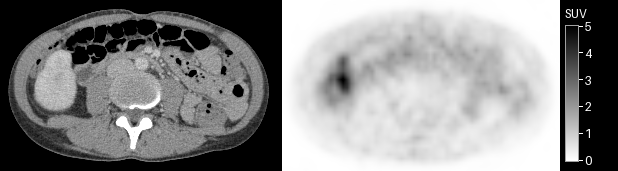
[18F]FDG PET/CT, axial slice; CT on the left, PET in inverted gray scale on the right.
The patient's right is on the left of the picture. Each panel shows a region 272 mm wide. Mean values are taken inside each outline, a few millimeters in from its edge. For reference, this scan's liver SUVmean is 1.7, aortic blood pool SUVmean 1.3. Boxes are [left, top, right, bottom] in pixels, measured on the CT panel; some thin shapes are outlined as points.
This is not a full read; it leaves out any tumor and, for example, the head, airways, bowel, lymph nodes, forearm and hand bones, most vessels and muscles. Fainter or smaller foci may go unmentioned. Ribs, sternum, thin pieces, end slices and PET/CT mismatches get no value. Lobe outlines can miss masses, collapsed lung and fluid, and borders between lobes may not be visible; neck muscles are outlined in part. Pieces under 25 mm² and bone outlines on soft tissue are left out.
Abdominal level.
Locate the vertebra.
At [129, 95, 159, 107] and outline 121,116 131,127 137,127 141,119 150,119 150,126 141,129 137,135 134,148 131,148 131,136 128,130 117,124 117,119.
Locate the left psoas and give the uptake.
At [163, 79, 180, 115]; SUVmean 0.6.
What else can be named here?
Inferior vena cava: [108, 59, 131, 77]; SUVmean 1.3, below the liver
Right psoas: [86, 76, 108, 112]; SUVmean 0.7
Left deep back muscles: [140, 124, 200, 155]; SUVmean 0.5
Right kidney: [34, 50, 76, 111]; SUVmean 2.7, above the liver
Aorta: [135, 58, 147, 69]
Right deep back muscles: [71, 122, 128, 154]; SUVmean 0.5
Increased uptake in or close to the right kidney lies at [56, 74, 65, 87]; peak above SUV 5, the top of the scale.